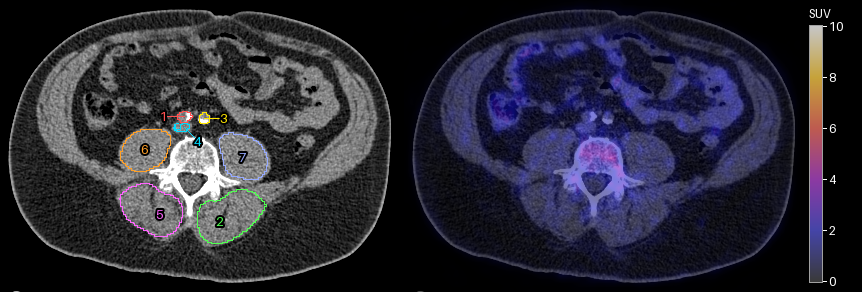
18F-FDG PET/CT, axial slice; CT on the left, PET fused with CT on the right.
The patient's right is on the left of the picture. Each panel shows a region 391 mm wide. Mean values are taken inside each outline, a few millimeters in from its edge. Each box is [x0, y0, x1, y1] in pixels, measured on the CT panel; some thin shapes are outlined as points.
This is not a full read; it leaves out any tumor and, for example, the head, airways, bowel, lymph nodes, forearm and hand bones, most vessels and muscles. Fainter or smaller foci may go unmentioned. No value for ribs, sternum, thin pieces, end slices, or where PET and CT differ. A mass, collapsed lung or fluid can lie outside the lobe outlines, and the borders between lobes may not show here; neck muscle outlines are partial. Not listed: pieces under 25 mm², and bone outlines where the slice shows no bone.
The slice passes through the abdomen.
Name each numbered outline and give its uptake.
1: right common iliac artery
2: left deep back muscles, SUVmean about 0.9
3: left common iliac artery
4: inferior vena cava
5: right deep back muscles, SUVmean about 0.8
6: right psoas, SUVmean about 1.1
7: left psoas, SUVmean about 1.0
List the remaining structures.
Vertebra: outline 185,138 202,138 212,144 218,158 219,174 238,181 230,186 219,185 218,193 208,190 197,196 190,216 185,198 174,184 167,182 160,186 163,180 150,173 166,169 174,147; SUVmean about 2.8